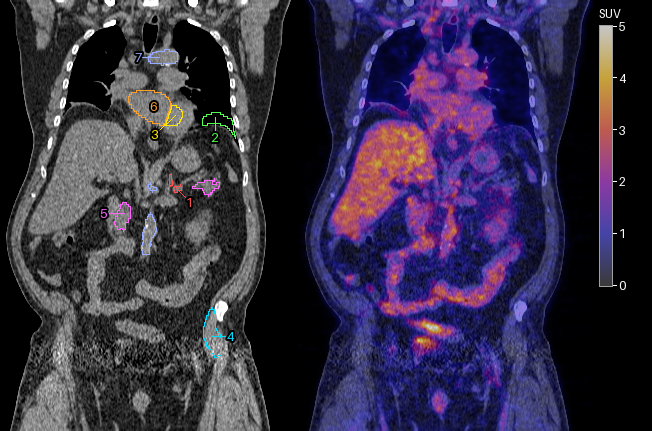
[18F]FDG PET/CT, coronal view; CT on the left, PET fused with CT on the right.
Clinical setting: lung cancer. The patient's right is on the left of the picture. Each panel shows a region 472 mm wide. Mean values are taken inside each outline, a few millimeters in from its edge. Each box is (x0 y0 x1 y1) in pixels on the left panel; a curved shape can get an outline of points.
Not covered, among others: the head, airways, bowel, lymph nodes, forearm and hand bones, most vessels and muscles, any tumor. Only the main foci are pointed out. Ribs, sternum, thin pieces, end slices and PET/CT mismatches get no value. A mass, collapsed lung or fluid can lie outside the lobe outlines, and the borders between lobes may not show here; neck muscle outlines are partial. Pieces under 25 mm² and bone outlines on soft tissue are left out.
The plane lies in the middle of the trunk.
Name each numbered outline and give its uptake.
1: left adrenal gland
2: left lower lobe
3: left ventricle, SUVmean 2.1, below the liver
4: left iliopsoas, SUVmean 0.7
5: pancreas, SUVmean 1.6, below the liver
6: left atrium, SUVmean 2.1, below the liver
7: aorta, SUVmean 2.2, below the liver
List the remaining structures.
Urinary bladder: (117 339 128 342)
Left kidney: (185 221 207 243)
Liver: (28 118 137 233)
Right middle lobe: (78 88 109 110)
Left upper lobe: (174 22 230 119); SUVmean 0.6, well below the liver
Right upper lobe: (66 26 124 106); SUVmean 0.5, well below the liver
Spleen: (228 169 237 181)
Stomach: (171 146 200 171)
Myocardium: (164 97 194 134); SUVmean 1.8, below the liver
Right atrium: (129 116 136 121)
Left femoral artery: (192 352 199 368)
Inferior vena cava: (125 141 134 170) and (127 116 140 138); SUVmean 2.4, below the liver
Portal and splenic vein: (98 172 117 185) and (192 174 203 181)
Pulmonary artery: (121 73 146 87) and (158 69 179 81); SUVmean 2.2, below the liver
Left ilium: (215 300 226 319); SUVmean 1.1
Left clavicle: (189 0 196 6)
Right clavicle: (104 0 113 5)
Left humerus: (241 0 246 3)
Right humerus: (56 0 64 1)
Vertebra: (145 0 157 5)
Right ribs: (103 21 114 27) and (84 30 93 38) and (72 45 77 53) and (67 62 71 70) and (63 81 67 87) and (60 97 65 108) and (54 116 59 125) and (48 139 50 149) and (42 167 45 177) and (31 193 34 196)
Left ribs: (188 19 199 27) and (211 32 219 38) and (223 47 228 55) and (227 62 231 72) and (229 79 234 87) and (230 96 234 106) and (233 116 238 126) and (239 139 242 151) and (243 172 246 185)
There is increased uptake outside the named organs at (125 324 138 331) (peak above SUV 5, the top of the scale).